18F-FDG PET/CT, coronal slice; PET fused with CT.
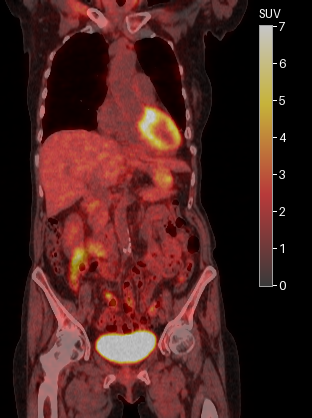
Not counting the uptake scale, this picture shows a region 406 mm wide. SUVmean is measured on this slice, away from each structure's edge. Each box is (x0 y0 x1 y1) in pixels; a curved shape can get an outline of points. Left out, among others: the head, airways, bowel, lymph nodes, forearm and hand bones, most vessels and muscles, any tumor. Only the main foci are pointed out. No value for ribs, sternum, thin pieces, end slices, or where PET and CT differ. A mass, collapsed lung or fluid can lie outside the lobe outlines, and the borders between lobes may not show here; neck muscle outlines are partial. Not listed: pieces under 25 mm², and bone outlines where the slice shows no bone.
The plane lies in the middle of the trunk.
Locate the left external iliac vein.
At (158 315 164 323).
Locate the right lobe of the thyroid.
At (109 0 120 14).
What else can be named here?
Middle lobe of the right lung: (46 90 103 123); mean SUV 0.3
Left iliopsoas muscle: outline 197,279 196,286 180,307 176,316 167,320 162,305 163,292 168,292 174,302 181,296 185,296 and (188 343 201 372); mean SUV 1.1
Right ribs: (81 24 91 33) and (62 36 68 42) and (50 51 55 59) and (45 69 49 78) and (42 88 46 98) and (40 105 44 117) and (38 129 42 141) and (35 154 37 164) and (38 186 42 194)
Pulmonary artery: (132 73 152 104); mean SUV 1.4
Right kidney: (62 214 83 258); mean SUV 2.5
Left iliac artery: (158 309 163 314)
Pancreas: (92 193 110 222) and (141 187 154 200) and (167 189 175 196); mean SUV 2.3
Upper lobe of the right lung: (47 34 106 93); mean SUV 0.3
Right iliac artery: (89 304 93 310)
Aorta: (109 51 138 111) and (114 197 130 250); mean SUV 1.4
Right clavicle: (87 7 106 27); mean SUV 1.6
Bladder: (95 332 155 363); peak above the display maximum of SUV 7
Left ventricle: (132 107 176 149); mean SUV 3.1
Right atrium: (97 97 129 136); mean SUV 1.5
Lower lobe of the right lung: (43 99 95 140); mean SUV 0.4
Left gluteus minimus: (197 291 210 331); mean SUV 0.9
Left ribs: (151 34 154 36) and (167 41 172 50) and (179 66 182 74) and (181 88 185 98) and (186 111 188 119) and (184 127 190 138) and (190 144 194 153) and (191 172 194 185) and (188 197 192 207)
Liver: (40 131 133 216) and (159 159 179 170) and (143 157 152 160); mean SUV 2.4
Right femur: (38 334 83 417); mean SUV 0.9
Right gluteus minimus: (38 289 54 344); mean SUV 1.0
Left clavicle: (126 13 149 33); mean SUV 1.6
Right iliac vein: (87 311 92 321)
Upper lobe of the left lung: (134 37 185 128); mean SUV 0.4
Left gluteus medius: (208 287 217 325); mean SUV 1.3
Right ventricle: outline 130,122 135,132 138,133 142,141 150,146 150,149 118,138 128,128; mean SUV 1.4
Stomach with its contents: (134 163 172 200); mean SUV 3.1
Left lobe of the thyroid: (121 0 134 14)
Right gluteus medius: (26 285 41 348); mean SUV 1.2
Left iliac bone and acetabulum: outline 209,264 214,268 215,275 205,283 203,290 200,292 194,307 193,318 191,319 191,329 176,331 172,336 168,353 161,353 158,343 166,324 180,314 180,311 195,290 201,274; mean SUV 1.6
Right iliopsoas muscle: (53 283 89 321); mean SUV 1.2
Right common iliac artery: (122 253 126 261)
Right ischiopubic ramus: (103 373 114 387)
Left pubis: (137 369 149 383)
Portal or splenic vein: (87 180 103 192)
Right iliac bone and acetabulum: outline 37,266 41,268 53,295 83,328 89,345 88,359 84,359 84,352 78,340 69,336 60,338 56,335 58,325 56,315 42,287 31,276; mean SUV 1.5
Left femur: (169 330 194 353) and (201 397 216 417); mean SUV 0.8
Heart muscle: outline 145,105 152,105 160,111 166,112 173,120 180,135 178,147 174,151 170,153 157,151 142,140 139,133 136,132 132,125 132,120 142,124 150,140 162,148 168,148 169,150 174,147 177,141 169,122 162,115 147,117 143,110; mean SUV 4.9
On PET there is increased uptake at (71 249 85 276), in or next to the right kidney (SUV up to 6.0 here).
There is also increased uptake at (106 294 109 297) (SUV up to 4.7 here), outside the named organs.